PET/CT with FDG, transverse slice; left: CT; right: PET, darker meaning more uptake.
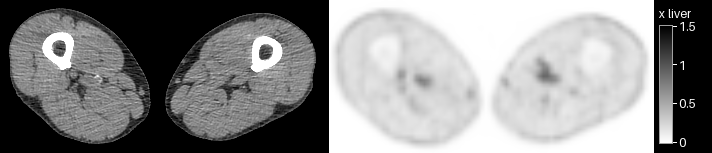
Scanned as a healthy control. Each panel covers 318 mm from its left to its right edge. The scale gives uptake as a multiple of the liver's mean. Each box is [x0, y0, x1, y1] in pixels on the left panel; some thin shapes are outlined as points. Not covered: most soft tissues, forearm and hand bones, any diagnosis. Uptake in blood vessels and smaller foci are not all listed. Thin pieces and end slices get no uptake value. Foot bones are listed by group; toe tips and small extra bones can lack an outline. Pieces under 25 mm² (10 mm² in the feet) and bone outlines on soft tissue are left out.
Thighs.
Left femur, [251, 36, 282, 72], mean uptake 0.1 times the liver's. The right femur is at [42, 32, 73, 69], mean uptake 0.1 times the liver's.